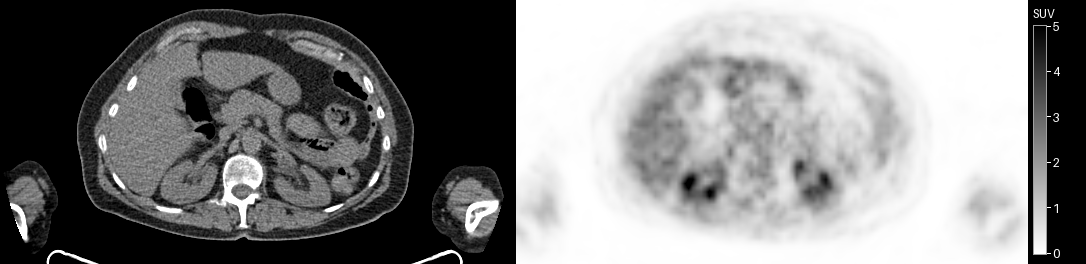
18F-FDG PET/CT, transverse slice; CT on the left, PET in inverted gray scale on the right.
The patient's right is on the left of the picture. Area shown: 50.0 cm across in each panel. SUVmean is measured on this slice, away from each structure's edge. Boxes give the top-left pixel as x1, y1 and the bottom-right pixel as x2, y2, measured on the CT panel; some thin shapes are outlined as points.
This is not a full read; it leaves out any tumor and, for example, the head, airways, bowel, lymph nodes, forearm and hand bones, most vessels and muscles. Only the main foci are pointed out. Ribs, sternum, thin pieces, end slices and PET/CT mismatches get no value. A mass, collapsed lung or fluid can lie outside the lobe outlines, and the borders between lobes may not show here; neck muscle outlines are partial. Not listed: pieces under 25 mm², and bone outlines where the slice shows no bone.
Abdominal level.
Anatomy and uptake:
- Left kidney: x1=274 y1=165 x2=330 y2=206; SUVmean about 2.4
- Right kidney: x1=160 y1=160 x2=216 y2=202; SUVmean about 3.5
- Liver: outline 191,42 196,43 200,70 203,69 201,56 206,51 251,54 270,60 282,70 261,73 233,89 218,89 202,75 183,76 179,80 180,101 174,110 187,123 193,139 190,146 163,171 154,192 143,195 127,186 115,169 109,152 112,123 124,99 137,86 144,68 167,50; SUVmean about 2.1
- Pancreas: outline 238,90 260,94 276,103 280,108 280,130 288,146 283,146 272,136 268,119 256,107 246,107 247,115 239,124 221,118 221,108; SUVmean about 1.4
- Stomach: x1=268 y1=71 x2=300 y2=104; SUVmean about 1.9
- Aorta: x1=241 y1=133 x2=260 y2=153; SUVmean about 1.8
- Inferior vena cava: x1=220 y1=125 x2=234 y2=139
- Portal and splenic vein: x1=246 y1=107 x2=257 y2=113
- Left deep back muscles: x1=249 y1=203 x2=313 y2=230; SUVmean about 1.0
- Right deep back muscles: x1=184 y1=207 x2=237 y2=227; SUVmean about 1.1
- Left humerus: x1=465 y1=200 x2=498 y2=233; SUVmean about 0.7
- Right humerus: x1=12 y1=205 x2=26 y2=239
- Vertebra: x1=221 y1=154 x2=262 y2=227; SUVmean about 1.9
- Right ribs: x1=127 y1=76 x2=136 y2=89 and x1=111 y1=103 x2=117 y2=115 and x1=100 y1=136 x2=105 y2=150 and x1=114 y1=173 x2=123 y2=187 and x1=157 y1=206 x2=179 y2=212
- Left ribs: x1=363 y1=76 x2=371 y2=92 and x1=377 y1=107 x2=384 y2=116 and x1=383 y1=136 x2=388 y2=149 and x1=369 y1=171 x2=377 y2=186 and x1=326 y1=203 x2=342 y2=210
On PET there is increased uptake at x1=305 y1=175 x2=311 y2=185, in or next to the left kidney (peak SUV 4.7 in this picture). Increased uptake in or close to the right kidney lies at x1=167 y1=175 x2=179 y2=191 and x1=189 y1=188 x2=198 y2=198; highest among them: peak over SUV 5, where the scale ends.